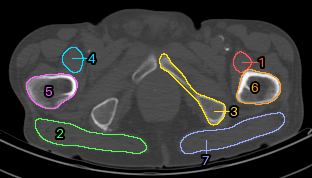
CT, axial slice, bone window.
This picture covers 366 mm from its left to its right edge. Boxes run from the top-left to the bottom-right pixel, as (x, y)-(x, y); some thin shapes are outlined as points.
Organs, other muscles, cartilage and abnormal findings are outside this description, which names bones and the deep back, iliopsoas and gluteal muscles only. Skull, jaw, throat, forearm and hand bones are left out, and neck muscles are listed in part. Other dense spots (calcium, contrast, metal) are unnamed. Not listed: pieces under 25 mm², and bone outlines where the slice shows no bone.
Pelvis.
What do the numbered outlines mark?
1: left iliopsoas
2: right gluteus maximus
3: left ischium and pubic bone
4: right iliopsoas
5: right femur
6: left femur
7: left gluteus maximus
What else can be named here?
Right ischium: (91, 97)-(117, 131)
Right pubic bone: (132, 53)-(156, 82)